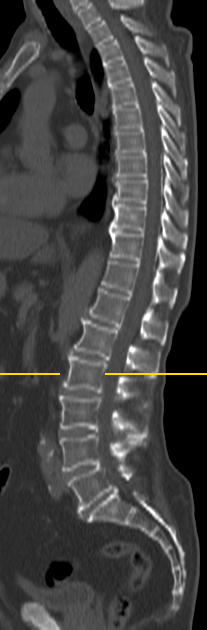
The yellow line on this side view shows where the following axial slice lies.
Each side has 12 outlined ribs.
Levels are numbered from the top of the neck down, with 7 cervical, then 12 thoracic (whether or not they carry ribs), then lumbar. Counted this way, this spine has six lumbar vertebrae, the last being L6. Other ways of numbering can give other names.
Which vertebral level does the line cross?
The line runs through the body of L3.
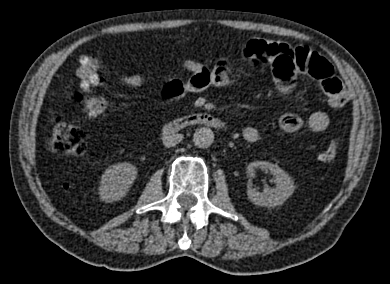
Transverse CT slice, soft-tissue window.
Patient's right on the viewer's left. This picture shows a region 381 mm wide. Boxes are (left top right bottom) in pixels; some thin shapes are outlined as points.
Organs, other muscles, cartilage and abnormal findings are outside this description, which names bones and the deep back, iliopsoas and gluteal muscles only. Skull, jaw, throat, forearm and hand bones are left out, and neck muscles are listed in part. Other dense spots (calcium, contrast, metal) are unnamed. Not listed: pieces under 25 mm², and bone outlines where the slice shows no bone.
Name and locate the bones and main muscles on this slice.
| Structure | Location |
|---|---|
| part of L2 | (179 234 190 248) and (191 212 199 227) and (170 210 179 222) |
| L3 vertebra | outline 177,158 199,158 204,162 207,200 236,218 210,212 207,223 200,226 202,215 198,209 191,209 199,199 187,191 176,195 179,206 170,212 167,222 162,220 161,209 137,212 140,207 168,195 171,170 |
| left deep back muscles | (194 219 265 255) |
| right deep back muscles | (99 215 176 252) |
| left psoas | (214 170 230 206) |
| right psoas | (142 170 161 200) |